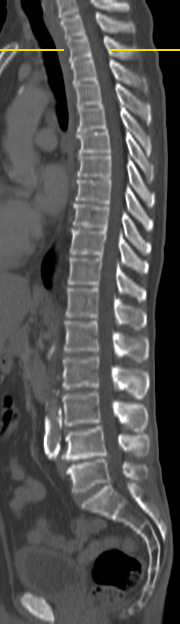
Sagittal CT along the spine; the yellow line, broken over the vertebra, marks the level of the next picture.
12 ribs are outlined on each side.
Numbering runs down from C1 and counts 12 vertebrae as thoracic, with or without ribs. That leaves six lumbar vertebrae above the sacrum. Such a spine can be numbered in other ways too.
The line runs through the body of T3.
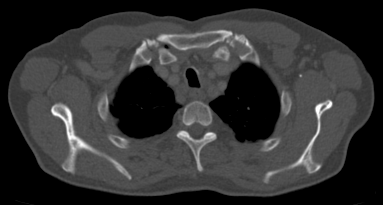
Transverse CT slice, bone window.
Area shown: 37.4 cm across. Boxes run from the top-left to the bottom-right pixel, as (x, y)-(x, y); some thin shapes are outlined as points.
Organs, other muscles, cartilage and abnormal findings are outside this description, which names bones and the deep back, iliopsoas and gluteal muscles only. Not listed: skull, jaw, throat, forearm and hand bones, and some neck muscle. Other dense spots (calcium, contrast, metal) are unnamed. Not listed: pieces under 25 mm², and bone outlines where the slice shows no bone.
T3 vertebra: (182, 101)-(212, 126) and outline (180, 131) (185, 131) (196, 140) (205, 134) (206, 136) (215, 134) (216, 138) (199, 150) (201, 170) (197, 169) (191, 148) (182, 139) (177, 138) (176, 134). The left 1st rib is at (236, 35)-(258, 65). The left 2nd rib is at (281, 91)-(291, 116). Left 3rd rib: (261, 139)-(280, 150). Right 1st rib at (129, 39)-(152, 70). Right 2nd rib at (98, 95)-(107, 121). Right 3rd rib: (108, 135)-(128, 147). Sternum at (162, 30)-(224, 49). Left clavicle at (213, 45)-(229, 60). The right clavicle is at (158, 47)-(176, 64). Left scapula: outline (328, 99) (332, 105) (321, 116) (320, 131) (312, 147) (313, 159) (320, 167) (310, 173) (299, 166) (278, 172) (266, 180) (268, 171) (287, 166) (300, 156) (316, 131) (315, 106). The right scapula is at outline (58, 102) (65, 103) (71, 110) (76, 132) (117, 161) (129, 178) (104, 158) (88, 151) (77, 155) (74, 172) (63, 168) (68, 153) (65, 126) (51, 113) (52, 106). Left deep back muscles: (202, 145)-(231, 168). The right deep back muscles are at (158, 142)-(191, 168).